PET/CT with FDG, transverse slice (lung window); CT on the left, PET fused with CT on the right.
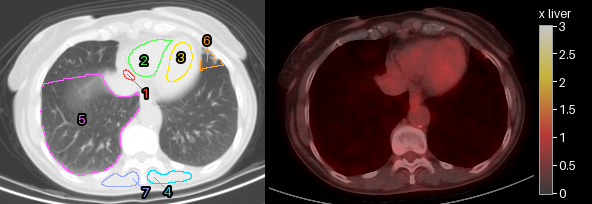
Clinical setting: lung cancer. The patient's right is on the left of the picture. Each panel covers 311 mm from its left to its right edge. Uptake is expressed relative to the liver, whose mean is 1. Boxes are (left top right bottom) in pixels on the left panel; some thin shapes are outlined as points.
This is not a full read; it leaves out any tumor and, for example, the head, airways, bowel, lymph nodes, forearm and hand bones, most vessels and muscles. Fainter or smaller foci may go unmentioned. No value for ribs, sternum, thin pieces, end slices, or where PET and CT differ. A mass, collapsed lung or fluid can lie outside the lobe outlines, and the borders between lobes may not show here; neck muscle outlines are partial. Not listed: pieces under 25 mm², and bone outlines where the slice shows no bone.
Chest.
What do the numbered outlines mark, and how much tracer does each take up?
1: right atrium
2: right ventricle, mean uptake 0.7 times the liver's
3: left ventricle, mean uptake 0.8 times the liver's
4: left deep back muscles, mean uptake 0.3 times the liver's
5: right lower lobe, mean uptake 0.3 times the liver's
6: left upper lobe
7: right deep back muscles, mean uptake 0.3 times the liver's
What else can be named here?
Left lower lobe: (158 66 238 166); mean uptake 0.3 times the liver's
Right middle lobe: (43 40 118 82); mean uptake 0.2 times the liver's
Myocardium: outline 180,37 188,39 195,47 196,68 185,87 175,92 164,92 156,86 154,76 165,50 173,40
Aorta: (139 104 161 126); mean uptake 0.7 times the liver's
Inferior vena cava: (110 78 136 95); mean uptake 0.7 times the liver's
Vertebrae (parts of two levels): (124 127 156 154) and (123 158 164 172) and (141 174 144 182); mean uptake 0.5 times the liver's
Right ribs: (36 70 45 91) and (36 106 39 124) and (42 143 52 161) and (95 171 108 177) and (63 172 80 182)
Left ribs: (217 53 231 69) and (237 90 241 107) and (233 130 241 148) and (201 162 218 172) and (171 162 182 168)